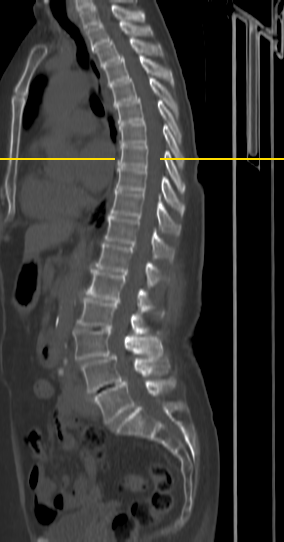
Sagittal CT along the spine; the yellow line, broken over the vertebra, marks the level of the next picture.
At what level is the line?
The line crosses the T8 vertebral body.
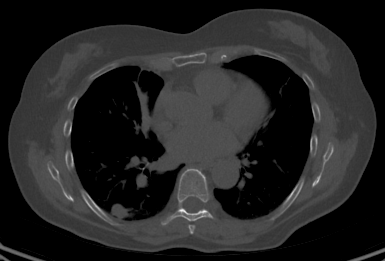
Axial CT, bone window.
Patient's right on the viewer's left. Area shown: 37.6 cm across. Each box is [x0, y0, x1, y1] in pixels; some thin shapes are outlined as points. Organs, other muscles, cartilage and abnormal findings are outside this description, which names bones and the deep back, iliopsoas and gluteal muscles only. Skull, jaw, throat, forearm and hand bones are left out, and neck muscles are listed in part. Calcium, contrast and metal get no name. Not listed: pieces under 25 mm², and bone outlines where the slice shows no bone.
The part of T7 is at [189, 224, 193, 232]. The T8 vertebra is at [161, 169, 214, 224]. Left rib 4: [258, 50, 285, 61]. The left rib 5 is at [303, 75, 314, 89]. Left rib 6 at [312, 105, 320, 122]. Left rib 7: [310, 137, 317, 157]. Left rib 8 at [270, 182, 302, 220]. Right rib 4 at [88, 65, 113, 80]. The right rib 5 is at [68, 98, 76, 111]. Right rib 6: [63, 122, 71, 137]. Right rib 7: [66, 152, 73, 171]. Right rib 8 at [83, 192, 120, 225]. Sternum: [171, 52, 207, 66]. Left scapula: [313, 144, 333, 186]. Right scapula: [48, 163, 72, 200]. Left paraspinal muscles at [197, 221, 236, 237]. The right paraspinal muscles are at [149, 219, 187, 235].